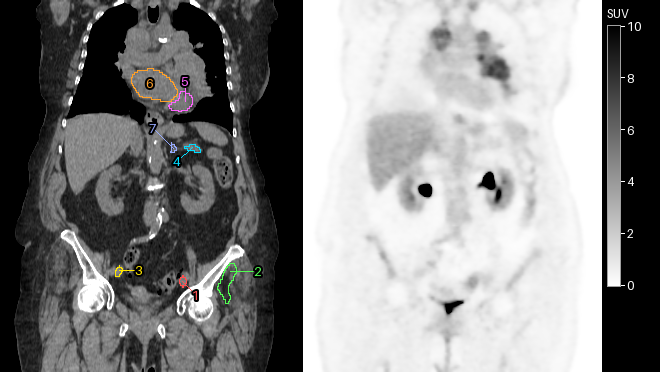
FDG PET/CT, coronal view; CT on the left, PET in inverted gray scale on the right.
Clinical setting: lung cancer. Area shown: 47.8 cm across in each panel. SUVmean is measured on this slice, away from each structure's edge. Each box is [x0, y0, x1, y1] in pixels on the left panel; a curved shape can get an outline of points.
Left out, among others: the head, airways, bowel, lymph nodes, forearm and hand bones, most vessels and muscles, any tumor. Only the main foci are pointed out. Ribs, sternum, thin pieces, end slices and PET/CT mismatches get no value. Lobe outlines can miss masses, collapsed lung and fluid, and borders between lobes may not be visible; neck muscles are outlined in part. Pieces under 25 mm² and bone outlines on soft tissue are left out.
The plane lies in the middle of the trunk.
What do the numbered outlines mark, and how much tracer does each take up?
1: left external iliac vein
2: left gluteus minimus, SUVmean 0.6
3: right iliac vein
4: pancreas
5: myocardium, SUVmean 2.0, below the liver
6: left atrium, SUVmean 2.1, below the liver
7: left adrenal gland
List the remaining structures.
Right adrenal gland: [126, 151, 132, 155]
Urinary bladder: [155, 300, 161, 304] and [128, 298, 131, 301]
Left kidney: [181, 165, 214, 213]; SUVmean 2.8, similar to the liver
Right kidney: [95, 165, 122, 215]; SUVmean 3.4, similar to the liver
Liver: [64, 114, 136, 194]; SUVmean 3.2
Left lower lobe: [173, 89, 231, 132]; SUVmean 0.6, well below the liver
Right lower lobe: [68, 68, 144, 122]; SUVmean 0.8, well below the liver
Right middle lobe: [84, 54, 122, 83]; SUVmean 0.7, well below the liver
Left upper lobe: [173, 4, 227, 92]; SUVmean 0.6, well below the liver
Right upper lobe: [87, 4, 137, 57]; SUVmean 0.5, well below the liver
Spleen: [189, 123, 227, 145]; SUVmean 1.9, below the liver
Stomach: [167, 125, 183, 138]; SUVmean 2.3, below the liver
Left ventricle: [173, 95, 178, 101]
Aorta: [149, 139, 162, 173] and [154, 25, 172, 38] and [159, 211, 165, 217]; SUVmean 2.4, below the liver
Left iliac artery: [184, 272, 188, 278]
Left common iliac artery: [162, 216, 167, 220]
Right iliac artery: outline 157,218 160,218 161,222 158,231 151,238 145,241 139,241 138,243 129,243 132,239 147,235 and [109, 265, 114, 274]; SUVmean 1.9, below the liver
Inferior vena cava: [129, 126, 141, 153] and [143, 202, 155, 222]; SUVmean 2.2, below the liver
Portal and splenic vein: [182, 142, 189, 145]
Pulmonary artery: [124, 42, 177, 66]; SUVmean 2.3, below the liver
Left gluteus medius: [234, 260, 251, 297]; SUVmean 0.6
Right gluteus medius: [49, 251, 64, 282]; SUVmean 0.6
Right gluteus minimus: [64, 242, 78, 290]; SUVmean 0.6
Left iliopsoas: [187, 249, 227, 285] and [204, 311, 219, 336]; SUVmean 0.7
Right iliopsoas: [80, 242, 108, 278] and [74, 314, 85, 331]; SUVmean 0.7
Left ilium and acetabulum: outline 231,246 239,246 242,249 241,255 230,260 225,265 213,283 210,296 193,297 186,302 183,313 179,315 176,310 176,304 180,295 200,283 205,275 224,259; SUVmean 1.5
Left inferior pubic (ischiopubic) ramus: [157, 323, 164, 338]
Right ilium and acetabulum: outline 64,230 73,232 78,245 86,254 95,271 109,284 113,295 111,308 107,308 107,298 98,290 94,287 85,287 82,282 83,270 76,253 73,247 65,239 61,238 61,233; SUVmean 1.5
Right inferior pubic (ischiopubic) ramus: [120, 323, 127, 336]
Left femur: [188, 297, 212, 320]; SUVmean 0.4
Right femur: [77, 286, 103, 311]; SUVmean 0.5
Vertebra: [155, 184, 161, 187] and [148, 186, 153, 189]
Right ribs: [113, 0, 122, 6] and [95, 12, 102, 18] and [87, 25, 91, 31] and [83, 37, 87, 41] and [81, 51, 85, 57] and [79, 63, 82, 69] and [75, 77, 78, 85] and [68, 97, 72, 106] and [62, 119, 64, 125] and [59, 146, 61, 152]
Left ribs: [190, 0, 199, 8] and [208, 14, 214, 20] and [219, 26, 224, 32] and [223, 39, 227, 45] and [224, 53, 228, 59] and [226, 68, 230, 74] and [227, 82, 231, 90] and [230, 104, 233, 111] and [232, 128, 235, 136] and [236, 156, 238, 162]
Increased uptake in or close to the urinary bladder lies at [139, 300, 159, 315]; peak above SUV 10, the top of the scale. On PET there is increased uptake at [174, 172, 199, 204] and [198, 177, 203, 183], in or next to the left kidney (brightest of these: peak above SUV 10, the top of the scale). On PET there is increased uptake at [103, 190, 110, 201] and [114, 184, 128, 197], in or next to the right kidney (brightest of these: peak above SUV 10, the top of the scale).
An area of increased uptake lies in the chest, left of the midline, next to the left upper lobe, covering [173, 53, 205, 88]; peak SUV 7.8 in this picture. There is a focus of increased uptake in the chest, right of the midline, next to the right upper lobe (peak SUV 6.5 in this picture), at [128, 28, 147, 50]. There is a focus of increased uptake in the chest, left of the midline, next to the left upper lobe and the pulmonary artery (peak SUV 5.2 in this picture), at [173, 32, 185, 43]. A focus of increased uptake lies in the lower neck or upper chest, left of the midline, at [168, 5, 169, 8]; peak SUV 4.1 in this picture.